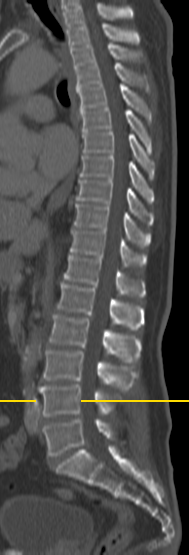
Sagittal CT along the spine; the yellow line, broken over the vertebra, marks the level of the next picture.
The line runs through the body of L4.
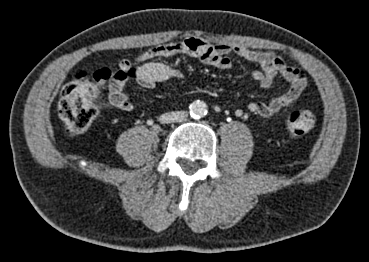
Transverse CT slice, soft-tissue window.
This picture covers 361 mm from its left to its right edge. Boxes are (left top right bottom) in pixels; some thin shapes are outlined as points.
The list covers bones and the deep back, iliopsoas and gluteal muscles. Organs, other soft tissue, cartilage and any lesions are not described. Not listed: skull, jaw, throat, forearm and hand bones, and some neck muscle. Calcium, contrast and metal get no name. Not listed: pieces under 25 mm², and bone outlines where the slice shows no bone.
L4 vertebra at (159 123 218 210). Right ilium: (80 160 85 165). Left deep back muscles: (191 181 252 230). Right deep back muscles at (122 175 179 226). Left psoas at (220 123 252 171). Right psoas at (119 126 158 163).